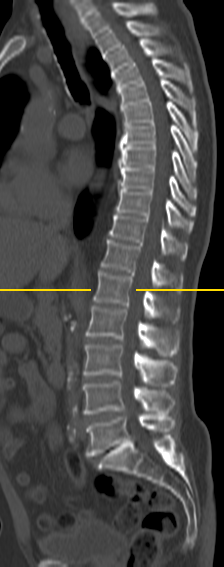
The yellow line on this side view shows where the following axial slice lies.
The line crosses the L1 vertebral body.
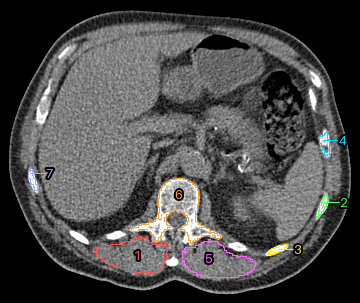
Transverse CT slice, soft-tissue window.
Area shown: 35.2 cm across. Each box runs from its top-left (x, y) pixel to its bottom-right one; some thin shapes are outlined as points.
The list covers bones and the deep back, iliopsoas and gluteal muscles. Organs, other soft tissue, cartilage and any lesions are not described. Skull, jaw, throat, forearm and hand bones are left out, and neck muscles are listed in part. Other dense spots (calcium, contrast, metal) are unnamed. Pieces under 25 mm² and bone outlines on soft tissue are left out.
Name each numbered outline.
1: right deep back muscles
2: left 10th rib
3: left 11th rib
4: left 9th rib
5: left deep back muscles
6: L1 vertebra
7: right 10th rib
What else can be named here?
Part of T12: (167, 258) to (177, 264)
Left 12th rib: (230, 242) to (247, 251)
Right 9th rib: (38, 109) to (46, 121)
Right 11th rib: (70, 230) to (87, 243)
Right 12th rib: (107, 232) to (123, 238)
Left psoas: (204, 205) to (207, 217)
Right psoas: (147, 204) to (152, 214)